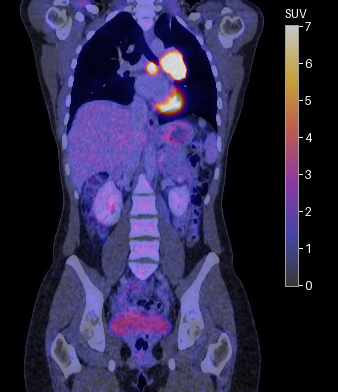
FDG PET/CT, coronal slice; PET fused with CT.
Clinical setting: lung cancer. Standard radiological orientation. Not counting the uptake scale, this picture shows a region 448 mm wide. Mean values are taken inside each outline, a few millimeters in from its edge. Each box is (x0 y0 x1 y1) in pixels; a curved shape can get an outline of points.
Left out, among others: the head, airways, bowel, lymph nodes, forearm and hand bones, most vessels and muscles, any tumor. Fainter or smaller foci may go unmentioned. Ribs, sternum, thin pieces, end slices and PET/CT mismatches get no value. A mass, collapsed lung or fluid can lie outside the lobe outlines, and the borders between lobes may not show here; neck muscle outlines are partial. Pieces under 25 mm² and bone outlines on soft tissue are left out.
The plane lies in the middle of the trunk.
[{"structure": "left adrenal gland", "location": "(158 159 162 170)"}, {"structure": "urinary bladder", "location": "(117 315 138 331) and (151 319 169 333)", "uptake": "peak SUV 3.5 in this picture"}, {"structure": "left kidney", "location": "(168 184 189 215) and (176 174 183 181)", "uptake": "SUVmean about 1.8"}, {"structure": "right kidney", "location": "(92 180 122 224)", "uptake": "SUVmean about 2.0"}, {"structure": "liver", "location": "(67 101 132 190) and (137 128 146 149)", "uptake": "SUVmean about 1.9"}, {"structure": "left lower lobe", "location": "(174 79 216 130) and (158 118 166 123)", "uptake": "SUVmean about 0.5"}, {"structure": "right lower lobe", "location": "(68 69 133 127)", "uptake": "SUVmean about 0.6"}, {"structure": "right middle lobe", "location": "(87 68 119 80)"}, {"structure": "left upper lobe", "location": "outline 161,15 165,15 168,21 175,19 195,38 200,45 200,50 205,53 216,89 208,82 203,82 202,80 198,82 197,80 185,78 187,72 185,65 187,53 185,49 180,44 168,44 165,46 162,39 154,33 154,26", "uptake": "SUVmean about 0.5"}, {"structure": "right upper lobe", "location": "(76 13 141 70)", "uptake": "SUVmean about 0.5"}, {"structure": "pancreas", "location": "(162 146 185 162)", "uptake": "SUVmean about 1.7"}, {"structure": "spleen", "location": "(203 135 216 162)", "uptake": "SUVmean about 1.6"}, {"structure": "stomach", "location": "(158 122 193 147)", "uptake": "SUVmean about 2.1"}, {"structure": "myocardium", "location": "(161 92 176 110)", "uptake": "peak over SUV 7, where the scale ends"}, {"structure": "left atrium", "location": "(135 73 167 100)", "uptake": "SUVmean about 1.5"}, {"structure": "right atrium", "location": "(135 98 141 102)"}, {"structure": "aorta", "location": "(144 143 155 177) and (151 39 162 52)", "uptake": "SUVmean about 1.4"}, {"structure": "left iliac vein", "location": "(156 270 167 288)"}, {"structure": "inferior vena cava", "location": "(121 98 146 179)", "uptake": "SUVmean about 1.5"}, {"structure": "portal and splenic vein", "location": "(160 154 166 158)"}, {"structure": "pulmonary artery", "location": "(121 64 141 70)"}, {"structure": "left gluteus maximus", "location": "(217 388 222 391)"}, {"structure": "left gluteus medius", "location": "(203 264 230 331)", "uptake": "SUVmean about 0.5"}, {"structure": "right gluteus medius", "location": "(50 266 79 337)", "uptake": "SUVmean about 0.5"}, {"structure": "left gluteus minimus", "location": "outline 201,287 203,287 203,299 209,318 214,324 214,331 209,331 199,307 198,293", "uptake": "SUVmean about 0.7"}, {"structure": "right gluteus minimus", "location": "outline 81,289 85,296 82,316 75,329 64,335 62,333 63,330 70,325 76,314", "uptake": "SUVmean about 0.7"}, {"structure": "left iliopsoas", "location": "outline 157,197 161,197 166,208 169,224 180,242 183,263 181,264 179,277 181,279 184,278 196,263 200,263 197,275 183,293 177,292 174,279 163,269 160,248 161,233 158,226 160,214 156,207", "uptake": "SUVmean about 0.7"}, {"structure": "right iliopsoas", "location": "outline 126,201 129,203 127,252 122,269 112,279 106,292 102,292 85,271 83,263 89,264 100,274 106,273 101,260 102,248 107,236 112,232 121,217 121,210", "uptake": "SUVmean about 0.6"}, {"structure": "left ilium and acetabulum", "location": "outline 210,251 216,255 217,260 209,266 197,289 197,308 202,319 202,327 195,330 192,344 179,350 178,332 182,314 182,294 195,280", "uptake": "SUVmean about 1.0"}, {"structure": "left inferior pubic (ischiopubic) ramus and ischium", "location": "(168 358 174 368)"}, {"structure": "right ilium and acetabulum", "location": "outline 71,255 75,255 89,280 101,293 100,318 104,336 104,348 101,352 88,344 88,336 81,331 80,326 87,298 85,287 74,266 67,262", "uptake": "SUVmean about 1.0"}, {"structure": "right inferior pubic (ischiopubic) ramus and ischium", "location": "(109 360 114 370)"}, {"structure": "left clavicle", "location": "(190 13 198 20)"}, {"structure": "right clavicle", "location": "(87 4 97 12)"}, {"structure": "left femur", "location": "(201 334 230 374) and (188 326 201 338)", "uptake": "SUVmean about 0.5"}, {"structure": "right femur", "location": "(51 334 80 376) and (82 330 91 337)", "uptake": "SUVmean about 0.5"}, {"structure": "left humerus", "location": "(220 15 243 38)", "uptake": "SUVmean about 0.5"}, {"structure": "right humerus", "location": "(45 6 66 29)", "uptake": "SUVmean about 0.7"}, {"structure": "left scapula", "location": "(218 30 231 48) and (221 8 231 16) and (205 21 211 29)", "uptake": "SUVmean about 1.0"}, {"structure": "right scapula", "location": "(56 17 71 38) and (52 0 67 8) and (75 11 83 22)", "uptake": "SUVmean about 1.0"}, {"structure": "vertebrae (parts of 8 levels)", "location": "(135 0 153 5) and (156 0 161 1) and (135 4 155 18) and (137 19 152 29) and (134 174 152 192) and (130 195 156 213) and (129 218 158 235) and (129 240 158 260) and (129 263 155 278)", "uptake": "SUVmean about 1.9"}, {"structure": "right ribs", "location": "(126 6 133 10) and (107 11 117 20) and (87 32 94 38) and (76 45 80 52) and (72 60 75 67) and (69 77 73 85) and (66 96 70 106) and (64 114 68 123) and (62 135 65 147) and (65 163 68 173) and (74 191 77 198)"}, {"structure": "left ribs", "location": "(156 6 159 10) and (176 17 185 27) and (196 36 202 44) and (206 53 211 59) and (212 66 216 76) and (217 83 219 91) and (217 98 220 108) and (217 114 219 125) and (217 137 220 149) and (215 167 217 177) and (205 195 208 202)"}]
An area of increased uptake lies in the chest, left of the midline, next to the left upper lobe and the left lower lobe, covering (146 49 187 82); peak over SUV 7, where the scale ends.